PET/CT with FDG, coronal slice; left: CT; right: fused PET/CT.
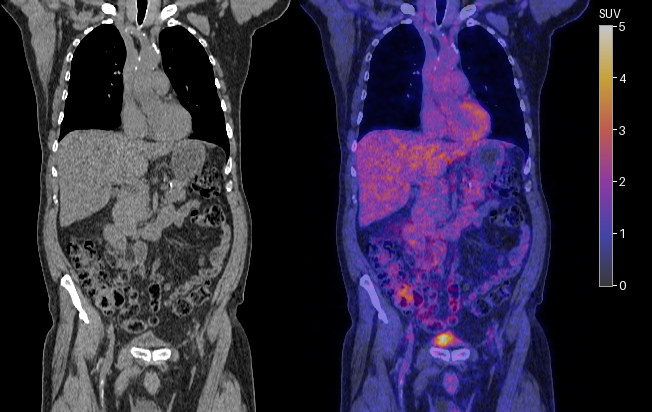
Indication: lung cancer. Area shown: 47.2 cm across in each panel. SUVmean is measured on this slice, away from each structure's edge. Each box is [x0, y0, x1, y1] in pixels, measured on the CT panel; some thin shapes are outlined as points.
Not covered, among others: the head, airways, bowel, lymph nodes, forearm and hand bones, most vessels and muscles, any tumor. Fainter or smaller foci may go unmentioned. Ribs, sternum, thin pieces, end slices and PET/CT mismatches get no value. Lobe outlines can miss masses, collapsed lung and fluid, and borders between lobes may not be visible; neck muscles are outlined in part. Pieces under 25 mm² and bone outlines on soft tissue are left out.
The plane lies in the middle of the trunk.
[{"structure": "bladder", "location": "[132, 331, 164, 347]", "uptake": "peak above the display maximum of SUV 5"}, {"structure": "gallbladder", "location": "[112, 191, 115, 196]"}, {"structure": "liver", "location": "[57, 131, 179, 226]", "uptake": "mean SUV 2.1"}, {"structure": "lower lobe of the left lung", "location": "[190, 120, 228, 156]", "uptake": "mean SUV 0.4"}, {"structure": "lower lobe of the right lung", "location": "[59, 114, 120, 139]", "uptake": "mean SUV 0.4"}, {"structure": "middle lobe of the right lung", "location": "[65, 86, 122, 117]", "uptake": "mean SUV 0.4"}, {"structure": "upper lobe of the left lung", "location": "[159, 26, 222, 132]", "uptake": "mean SUV 0.4"}, {"structure": "upper lobe of the right lung", "location": "[68, 24, 125, 91]", "uptake": "mean SUV 0.4"}, {"structure": "pancreas", "location": "[126, 189, 149, 220] and [168, 180, 184, 199]", "uptake": "mean SUV 1.6"}, {"structure": "stomach with its contents", "location": "[171, 140, 204, 181]", "uptake": "mean SUV 1.1"}, {"structure": "left lobe of the thyroid", "location": "[143, 0, 159, 25]", "uptake": "mean SUV 1.1"}, {"structure": "right lobe of the thyroid", "location": "[126, 0, 136, 21]", "uptake": "mean SUV 1.3"}, {"structure": "heart muscle", "location": "outline 165,99 177,101 183,107 186,107 192,116 191,132 184,138 159,139 151,134 149,120 160,135 181,135 187,128 187,116 181,109 163,106 161,103", "uptake": "mean SUV 2.2"}, {"structure": "right atrium", "location": "[121, 96, 147, 136]", "uptake": "mean SUV 1.7"}, {"structure": "left ventricle", "location": "[149, 103, 187, 134]", "uptake": "mean SUV 1.9"}, {"structure": "aorta", "location": "[133, 49, 160, 109]", "uptake": "mean SUV 1.6"}, {"structure": "left external iliac or femoral artery", "location": "[195, 333, 203, 353]"}, {"structure": "right external iliac or femoral artery", "location": "[107, 324, 112, 334]"}, {"structure": "right external iliac or femoral vein", "location": "[105, 331, 114, 360]"}, {"structure": "IVC", "location": "[124, 129, 138, 139]"}, {"structure": "portal or splenic vein", "location": "[115, 176, 148, 190] and [160, 185, 166, 188]"}, {"structure": "pulmonary artery", "location": "[148, 71, 168, 95]", "uptake": "mean SUV 1.7"}, {"structure": "right gluteus minimus", "location": "[65, 294, 71, 314]"}, {"structure": "left iliopsoas muscle", "location": "[209, 309, 223, 334]"}, {"structure": "right iliopsoas muscle", "location": "[80, 298, 104, 357]", "uptake": "mean SUV 1.0"}, {"structure": "left pubic bone near the pubic tubercle", "location": "[153, 348, 170, 360]", "uptake": "mean SUV 1.3"}, {"structure": "right iliac bone", "location": "outline 65,273 67,273 78,296 79,306 85,315 85,321 80,317 80,311 72,301 68,290 61,284 61,279", "uptake": "mean SUV 1.1"}, {"structure": "right pubis", "location": "[131, 346, 149, 360]", "uptake": "mean SUV 1.4"}, {"structure": "left clavicle", "location": "[161, 4, 175, 18]", "uptake": "mean SUV 0.8"}, {"structure": "right clavicle", "location": "[102, 4, 114, 14]", "uptake": "mean SUV 0.8"}, {"structure": "right ribs", "location": "[102, 19, 111, 23] and [84, 28, 92, 33] and [73, 39, 79, 46] and [66, 52, 71, 61] and [65, 73, 69, 80] and [62, 92, 67, 100] and [58, 112, 62, 124] and [52, 140, 56, 151] and [52, 167, 56, 175] and [53, 195, 56, 203]"}, {"structure": "left ribs", "location": "[168, 19, 179, 25] and [188, 28, 194, 35] and [199, 39, 205, 46] and [209, 56, 214, 65] and [215, 79, 218, 87] and [221, 101, 225, 109] and [226, 124, 231, 136] and [225, 157, 231, 173]"}]
Increased uptake in or close to the bladder lies at [139, 335, 150, 344]; peak above the display maximum of SUV 5.